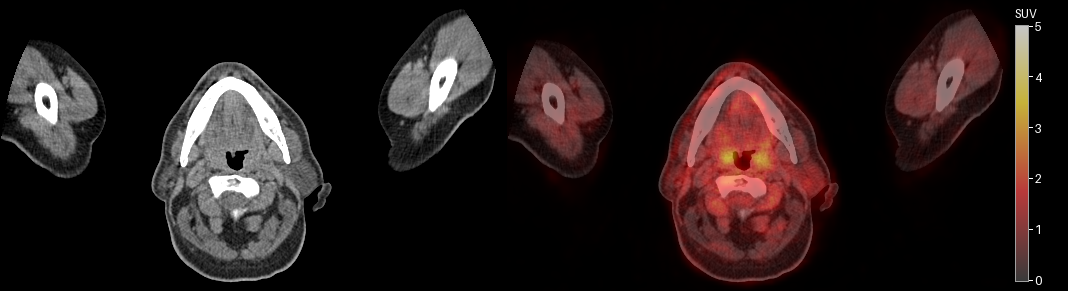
PET/CT with FDG, axial slice; left: CT; right: fused PET/CT.
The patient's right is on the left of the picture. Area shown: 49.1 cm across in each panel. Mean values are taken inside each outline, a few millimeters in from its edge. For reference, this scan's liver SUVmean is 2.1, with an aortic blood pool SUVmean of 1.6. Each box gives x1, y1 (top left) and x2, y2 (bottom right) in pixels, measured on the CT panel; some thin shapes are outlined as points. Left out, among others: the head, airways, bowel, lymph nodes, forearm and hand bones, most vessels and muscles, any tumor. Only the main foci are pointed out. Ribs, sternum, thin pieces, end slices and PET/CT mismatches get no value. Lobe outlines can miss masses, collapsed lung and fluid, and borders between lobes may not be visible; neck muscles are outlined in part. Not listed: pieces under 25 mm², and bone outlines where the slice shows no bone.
Level of the upper cervical spine.
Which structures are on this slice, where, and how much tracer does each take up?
Anatomy and uptake:
- Left humerus: x1=429 y1=57 x2=456 y2=111; SUVmean 0.5
- Right humerus: x1=35 y1=82 x2=57 y2=123; SUVmean 0.5
- Cervical vertebrae (parts of two levels): x1=209 y1=176 x2=257 y2=195 and x1=232 y1=211 x2=242 y2=218; SUVmean 1.9
A focus of increased uptake lies at the level of the upper neck, right of the midline, in front of the spine, at x1=216 y1=152 x2=227 y2=162; peak SUV 3.4 in this picture. Focal uptake at the level of the upper neck, left of the midline, in front of the spine, at x1=248 y1=155 x2=260 y2=163: peak SUV 3.2 in this picture.